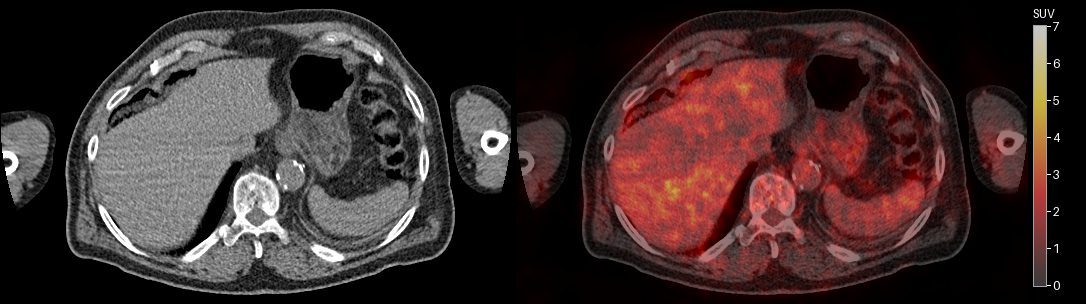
PET/CT with FDG, transverse slice; CT on the left, PET fused with CT on the right.
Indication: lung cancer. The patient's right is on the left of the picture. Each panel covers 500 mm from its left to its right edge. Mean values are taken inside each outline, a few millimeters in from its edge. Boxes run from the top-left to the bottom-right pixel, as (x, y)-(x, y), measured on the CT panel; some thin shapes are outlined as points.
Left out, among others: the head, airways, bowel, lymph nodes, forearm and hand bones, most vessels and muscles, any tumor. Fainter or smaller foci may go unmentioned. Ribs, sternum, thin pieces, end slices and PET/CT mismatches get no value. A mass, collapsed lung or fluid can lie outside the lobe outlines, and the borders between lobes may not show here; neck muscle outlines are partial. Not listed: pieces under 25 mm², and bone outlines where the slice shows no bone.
Level of the lung bases and upper abdomen.
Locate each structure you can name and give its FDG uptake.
Liver, (97, 59)-(282, 247), SUVmean 2.1. The right lower lobe is at outline (237, 163) (239, 168) (228, 186) (216, 225) (202, 241) (188, 247) (200, 232) (218, 191). Spleen (309, 180)-(408, 235): SUVmean 1.9. The stomach is at (288, 54)-(356, 175), SUVmean 0.8. The aorta is at (277, 159)-(305, 190), SUVmean 1.9. The inferior vena cava is at (231, 137)-(254, 158), SUVmean 1.5. Left deep back muscles, (264, 239)-(314, 275), SUVmean 0.7. The right deep back muscles are at (198, 239)-(251, 275), SUVmean 0.9. Left humerus (481, 130)-(507, 154): SUVmean 1.0. Right humerus at (3, 151)-(17, 173). The vertebrae (parts of two levels) are at (223, 173)-(288, 245) and (254, 240)-(260, 256), SUVmean 2.0. The right ribs are at (106, 86)-(128, 108) and (87, 136)-(97, 161) and outline (100, 206) (120, 233) (145, 255) (129, 249) (114, 235) (101, 216) and outline (224, 223) (227, 226) (222, 236) (219, 236) (196, 258) (184, 259). The left ribs are at (406, 88)-(424, 121) and (420, 148)-(427, 179) and (377, 208)-(413, 247) and (311, 245)-(342, 261).